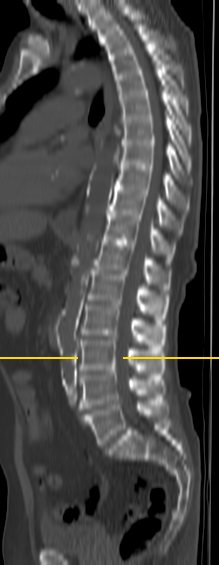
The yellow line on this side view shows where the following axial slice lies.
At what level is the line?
The line crosses the L3 vertebral body.
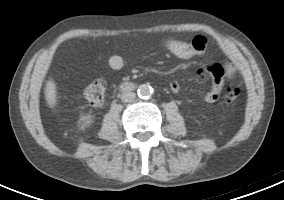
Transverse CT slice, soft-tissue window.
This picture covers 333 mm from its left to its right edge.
Tissue areas on this L3 slice:
Skeletal muscle: 132 cm², mean density 16 HU
Visceral fat: 191 cm², mean density -95 HU
Subcutaneous fat: 118 cm², mean density -102 HU